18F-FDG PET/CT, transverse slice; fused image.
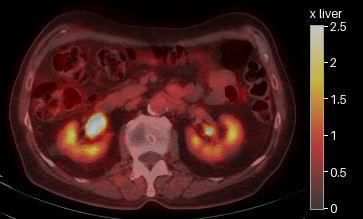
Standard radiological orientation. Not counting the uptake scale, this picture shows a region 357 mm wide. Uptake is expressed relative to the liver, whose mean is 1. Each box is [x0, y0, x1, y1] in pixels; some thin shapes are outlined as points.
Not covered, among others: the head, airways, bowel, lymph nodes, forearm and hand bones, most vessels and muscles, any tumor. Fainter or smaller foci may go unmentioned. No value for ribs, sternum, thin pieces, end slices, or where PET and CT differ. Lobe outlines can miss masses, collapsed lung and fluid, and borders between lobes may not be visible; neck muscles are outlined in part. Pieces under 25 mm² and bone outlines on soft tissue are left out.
Abdominal level.
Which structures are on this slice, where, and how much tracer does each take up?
Structures:
Left kidney: [186, 115, 242, 160]; mean uptake 1.2 times the liver's
Right kidney: [56, 121, 107, 161]; mean uptake 1.3 times the liver's
Pancreas: [110, 84, 141, 103]; mean uptake 0.6 times the liver's
Aorta: [147, 95, 167, 114]; mean uptake 0.8 times the liver's
Inferior vena cava: [126, 101, 136, 110]
Left deep back muscles: [157, 170, 208, 197]; mean uptake 0.4 times the liver's
Right deep back muscles: [93, 174, 144, 198]; mean uptake 0.5 times the liver's
Left psoas: [172, 139, 176, 155]
Right psoas: [119, 141, 127, 159]
Vertebrae (parts of two levels): [126, 116, 170, 179] and [158, 160, 170, 174] and [138, 165, 162, 195]
Right ribs: [25, 113, 30, 129] and [41, 155, 53, 165] and [76, 179, 85, 181]
Left ribs: [271, 75, 277, 88] and [275, 113, 280, 126] and [252, 156, 264, 165] and [207, 178, 223, 180]
On PET there is increased uptake at [206, 128, 212, 134], in or next to the left kidney (peak over 2.5 x liver, where the scale ends). On PET there is increased uptake at [70, 133, 74, 138] and [86, 114, 105, 136], in or next to the right kidney (brightest of these: peak over 2.5 x liver, where the scale ends).